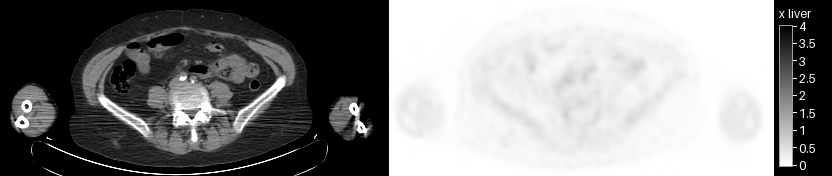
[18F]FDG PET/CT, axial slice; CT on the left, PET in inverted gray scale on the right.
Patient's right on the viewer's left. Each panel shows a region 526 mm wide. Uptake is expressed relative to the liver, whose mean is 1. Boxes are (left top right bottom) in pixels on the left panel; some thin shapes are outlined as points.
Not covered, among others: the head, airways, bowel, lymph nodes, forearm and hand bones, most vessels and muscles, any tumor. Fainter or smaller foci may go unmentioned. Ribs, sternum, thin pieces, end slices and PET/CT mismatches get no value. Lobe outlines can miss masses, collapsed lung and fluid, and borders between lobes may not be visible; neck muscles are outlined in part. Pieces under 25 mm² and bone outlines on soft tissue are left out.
Lower abdomen, at the iliac crests.
[{"structure": "left common iliac artery", "location": "(190 75 196 82)"}, {"structure": "right common iliac artery", "location": "(179 72 186 80)"}, {"structure": "right common iliac vein", "location": "(170 80 177 87)"}, {"structure": "left deep back muscles", "location": "(199 122 233 149)", "uptake": "mean uptake 0.3 times the liver's"}, {"structure": "right deep back muscles", "location": "(150 125 189 152)", "uptake": "mean uptake 0.3 times the liver's"}, {"structure": "left psoas", "location": "(210 82 230 103)", "uptake": "mean uptake 0.3 times the liver's"}, {"structure": "right psoas", "location": "(148 87 166 108)", "uptake": "mean uptake 0.3 times the liver's"}, {"structure": "left ilium", "location": "outline 282,76 285,79 283,86 250,116 240,131 237,131 233,124 239,112 264,94", "uptake": "mean uptake 0.5 times the liver's"}, {"structure": "right ilium", "location": "outline 99,95 103,95 116,106 142,120 149,132 145,136 115,115 100,102", "uptake": "mean uptake 0.5 times the liver's"}, {"structure": "vertebrae (parts of two levels)", "location": "(173 93 225 126) and (199 116 203 120) and (178 118 185 124) and (192 131 196 140)"}]